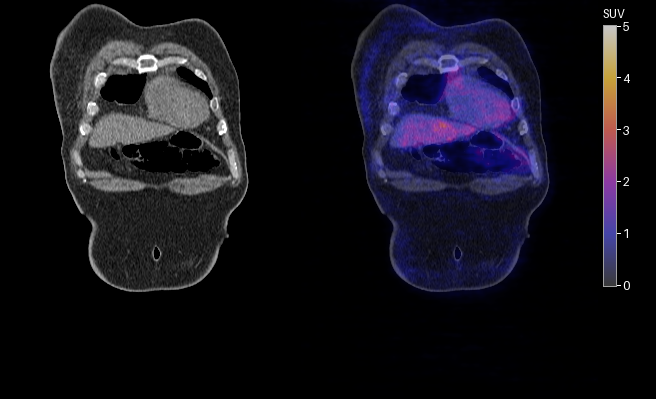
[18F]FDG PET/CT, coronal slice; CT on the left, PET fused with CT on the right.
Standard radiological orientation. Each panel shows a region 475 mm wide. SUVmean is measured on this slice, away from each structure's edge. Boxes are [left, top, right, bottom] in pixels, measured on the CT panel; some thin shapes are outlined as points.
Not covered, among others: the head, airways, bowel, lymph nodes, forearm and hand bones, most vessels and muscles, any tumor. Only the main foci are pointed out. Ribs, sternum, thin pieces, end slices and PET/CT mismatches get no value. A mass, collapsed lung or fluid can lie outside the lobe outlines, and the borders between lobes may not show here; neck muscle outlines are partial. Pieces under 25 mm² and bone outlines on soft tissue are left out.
The plane lies in the front part of the trunk.
| Structure | Location | Uptake |
|---|---|---|
| liver | [89, 114, 174, 147] | SUVmean 1.7 |
| right middle lobe | [101, 77, 143, 102] | SUVmean 0.4 |
| left upper lobe | outline 180,67 185,71 189,71 200,81 205,82 210,96 196,87 194,85 195,81 188,80 178,74 | - |
| right upper lobe | [129, 77, 144, 81] | - |
| stomach | [169, 131, 202, 149] | SUVmean 0.6 |
| sternum | [136, 54, 157, 72] | - |
| right ribs | [95, 73, 106, 83] and [87, 103, 94, 113] and [81, 129, 83, 134] | - |
| left ribs | [198, 71, 205, 80] and [211, 97, 217, 108] and [219, 122, 224, 134] | - |